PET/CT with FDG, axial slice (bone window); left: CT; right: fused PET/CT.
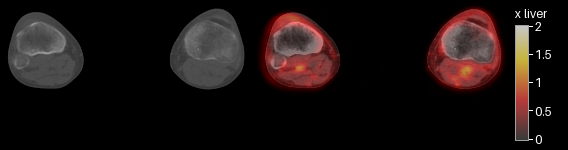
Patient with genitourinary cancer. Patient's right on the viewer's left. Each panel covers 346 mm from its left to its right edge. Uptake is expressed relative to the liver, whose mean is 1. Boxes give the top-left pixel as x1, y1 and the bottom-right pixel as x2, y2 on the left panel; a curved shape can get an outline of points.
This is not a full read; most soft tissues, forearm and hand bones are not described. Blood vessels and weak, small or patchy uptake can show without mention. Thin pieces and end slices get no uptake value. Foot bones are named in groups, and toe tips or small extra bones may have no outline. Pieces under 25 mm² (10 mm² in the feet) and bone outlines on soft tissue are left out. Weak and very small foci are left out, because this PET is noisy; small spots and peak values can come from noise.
At or near the knees.
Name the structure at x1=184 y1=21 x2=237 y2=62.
Left tibia, about 0.1 x liver.
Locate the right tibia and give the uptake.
At x1=17 y1=21 x2=65 y2=58; about 0.1 x liver.
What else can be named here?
Right fibula: x1=13 y1=53 x2=29 y2=68; about 0.3 x liver